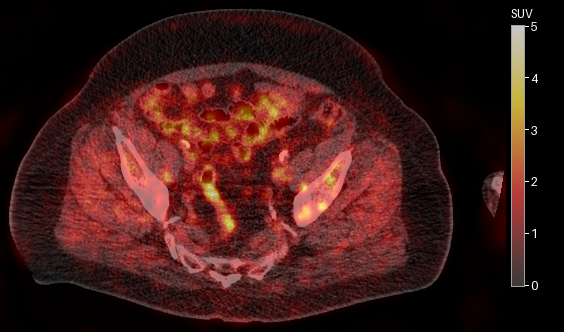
FDG PET/CT, axial slice; PET fused with CT.
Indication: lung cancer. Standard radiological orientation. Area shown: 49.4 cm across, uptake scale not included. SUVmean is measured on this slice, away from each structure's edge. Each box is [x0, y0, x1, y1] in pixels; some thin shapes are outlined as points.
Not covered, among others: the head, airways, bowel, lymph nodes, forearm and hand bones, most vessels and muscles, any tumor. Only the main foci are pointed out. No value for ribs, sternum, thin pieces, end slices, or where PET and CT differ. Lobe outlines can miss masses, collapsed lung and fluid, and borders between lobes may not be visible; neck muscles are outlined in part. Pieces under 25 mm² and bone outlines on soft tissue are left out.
Pelvic level.
On this slice:
Left external iliac artery: [280, 151, 288, 161]
Right external iliac artery: [178, 141, 188, 150]
Left external iliac vein: [272, 164, 285, 184]
Right iliac vein: [183, 153, 194, 170]
Left gluteus maximus: [266, 232, 404, 294]; SUVmean 0.8
Right gluteus maximus: outline 68,201 86,221 103,232 164,253 182,268 182,283 169,286 66,249 61,244 58,225 61,210; SUVmean 1.0
Left gluteus medius: [312, 148, 398, 246]; SUVmean 1.4
Right gluteus medius: [71, 141, 144, 229]; SUVmean 1.6
Left gluteus minimus: outline 366,148 371,148 374,155 364,187 344,209 329,217 329,208 348,184 352,161; SUVmean 1.2
Right gluteus minimus: outline 98,131 105,131 110,136 120,174 134,191 140,207 132,206 120,197 101,172 95,143; SUVmean 1.4
Left iliopsoas: [288, 130, 350, 186]; SUVmean 1.0
Right iliopsoas: [118, 119, 179, 180]; SUVmean 1.3
Left ilium: [294, 150, 350, 226]; SUVmean 2.0
Right ilium: outline 114,127 167,188 164,215 174,219 165,227 146,209 125,178 and [165, 233, 174, 250]; SUVmean 1.6
Sacrum: [176, 244, 241, 286] and [247, 252, 276, 279]; SUVmean 1.0